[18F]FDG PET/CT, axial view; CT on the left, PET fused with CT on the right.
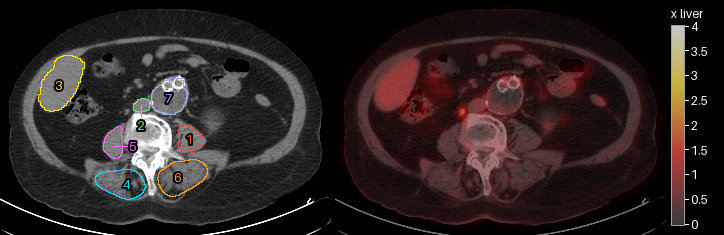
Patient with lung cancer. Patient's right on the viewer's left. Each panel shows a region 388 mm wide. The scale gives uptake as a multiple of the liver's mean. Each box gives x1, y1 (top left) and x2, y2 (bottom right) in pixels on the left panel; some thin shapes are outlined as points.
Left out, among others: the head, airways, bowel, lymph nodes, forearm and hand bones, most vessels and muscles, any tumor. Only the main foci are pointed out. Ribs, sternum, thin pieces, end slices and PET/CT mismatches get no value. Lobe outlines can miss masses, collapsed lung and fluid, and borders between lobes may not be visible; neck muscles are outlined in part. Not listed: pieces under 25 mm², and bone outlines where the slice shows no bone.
The slice passes through the abdomen.
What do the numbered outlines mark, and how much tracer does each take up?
1: left psoas, mean uptake 0.3 times the liver's
2: inferior vena cava
3: liver, here 1.0 times the whole liver's mean
4: right deep back muscles, mean uptake 0.3 times the liver's
5: right psoas, mean uptake 0.3 times the liver's
6: left deep back muscles, mean uptake 0.3 times the liver's
7: aorta, mean uptake 0.3 times the liver's
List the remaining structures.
Vertebrae (parts of two levels): outline 138,114 155,116 168,125 170,147 181,158 170,156 162,166 161,160 155,156 160,149 158,146 139,145 140,141 147,141 152,137 154,129 148,124 133,127 133,117 and x1=138 y1=146 x2=146 y2=148 and x1=131 y1=149 x2=141 y2=164 and outline 156,158 161,165 153,173 155,189 153,194 149,194 147,178 144,171 137,166 137,161 142,160 149,169 151,162; mean uptake 0.5 times the liver's